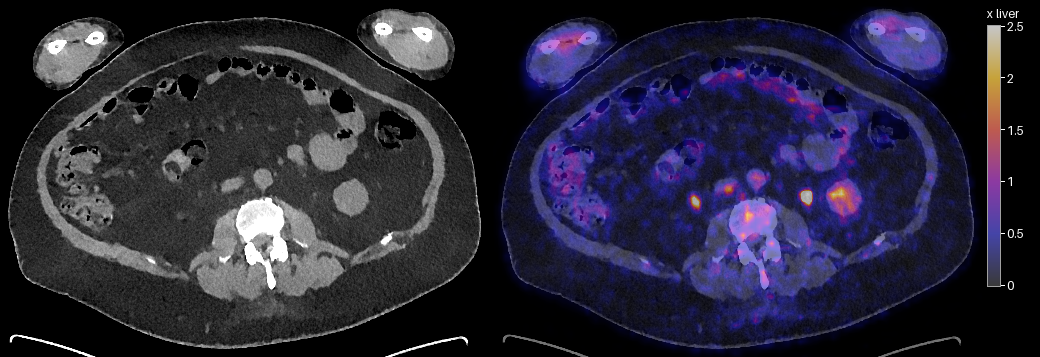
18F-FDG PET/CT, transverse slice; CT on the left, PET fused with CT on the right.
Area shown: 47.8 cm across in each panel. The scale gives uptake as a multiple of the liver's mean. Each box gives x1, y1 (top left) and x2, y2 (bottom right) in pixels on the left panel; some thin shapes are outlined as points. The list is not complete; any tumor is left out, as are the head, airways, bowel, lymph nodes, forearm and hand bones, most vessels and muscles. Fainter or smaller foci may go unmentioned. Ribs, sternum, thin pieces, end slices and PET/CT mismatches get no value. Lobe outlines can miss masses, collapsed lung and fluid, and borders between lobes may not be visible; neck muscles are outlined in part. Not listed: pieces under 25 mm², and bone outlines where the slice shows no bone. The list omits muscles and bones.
Abdomen.
On this slice:
Left kidney: x1=334 y1=180 x2=367 y2=213; about 1.4 x liver
Aorta: x1=253 y1=167 x2=271 y2=188; about 1.0 x liver
IVC: x1=222 y1=177 x2=242 y2=191
Increased uptake in or close to the left kidney lies at x1=339 y1=190 x2=350 y2=196; up to 2.4 x liver.
Further areas of uptake in the abdomen or pelvis: x1=308 y1=190 x2=318 y2=204 and x1=199 y1=197 x2=206 y2=206; brightest of these: peak above the display maximum of 2.5 x liver.